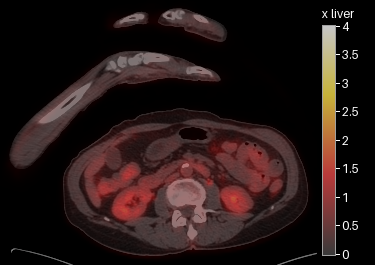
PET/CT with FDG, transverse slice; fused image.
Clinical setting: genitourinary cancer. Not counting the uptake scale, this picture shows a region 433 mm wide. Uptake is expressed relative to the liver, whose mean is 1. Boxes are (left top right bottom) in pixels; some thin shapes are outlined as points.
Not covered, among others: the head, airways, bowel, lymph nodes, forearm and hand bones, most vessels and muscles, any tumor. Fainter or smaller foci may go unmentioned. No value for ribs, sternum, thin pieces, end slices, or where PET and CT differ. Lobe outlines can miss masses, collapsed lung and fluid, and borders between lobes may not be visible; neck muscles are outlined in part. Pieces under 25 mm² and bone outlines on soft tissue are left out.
Abdomen.
The gallbladder is at (104 147 121 169), mean uptake 0.4 times the liver's. Left kidney, (221 186 253 211), mean uptake 1.1 times the liver's. The right kidney is at (112 186 149 220), mean uptake 1.2 times the liver's. The liver is at (84 153 104 208) and (111 134 133 148). Pancreas at (157 167 168 176). Stomach (145 127 213 161): mean uptake 0.2 times the liver's. Aorta (180 165 191 176): mean uptake 0.7 times the liver's. Inferior vena cava at (167 174 177 179). Left deep back muscles, (197 217 238 242), mean uptake 0.2 times the liver's. Right deep back muscles, (139 224 187 246), mean uptake 0.2 times the liver's. Left psoas (204 182 220 207): mean uptake 0.2 times the liver's. The right psoas is at (155 188 166 216), mean uptake 0.2 times the liver's. Vertebrae (parts of two levels), (167 179 216 221) and (172 210 180 226) and (193 216 201 221) and (177 217 186 226) and (188 225 196 238), mean uptake 0.5 times the liver's.